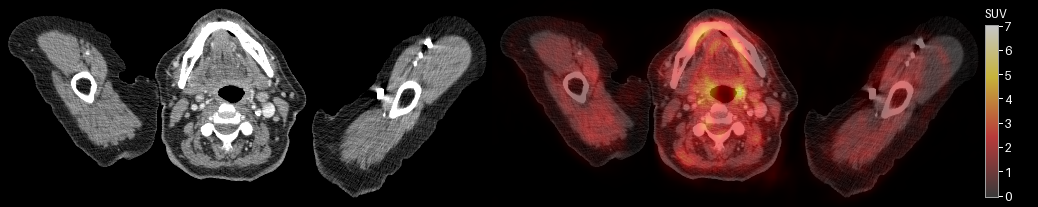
FDG PET/CT, axial view; CT on the left, PET fused with CT on the right.
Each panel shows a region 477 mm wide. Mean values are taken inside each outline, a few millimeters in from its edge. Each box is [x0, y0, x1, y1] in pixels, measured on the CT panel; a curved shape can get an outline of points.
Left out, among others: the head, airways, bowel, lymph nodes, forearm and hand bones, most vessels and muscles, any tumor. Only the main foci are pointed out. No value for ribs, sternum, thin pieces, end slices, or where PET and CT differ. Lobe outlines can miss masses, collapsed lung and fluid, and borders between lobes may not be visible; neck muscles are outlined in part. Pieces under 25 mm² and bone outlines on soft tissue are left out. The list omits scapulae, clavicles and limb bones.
Level of the upper cervical spine.
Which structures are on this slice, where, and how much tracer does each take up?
Cervical vertebrae (parts of two levels): [219, 103, 235, 112] and [210, 114, 223, 121] and [228, 114, 239, 122] and [240, 122, 252, 135] and [200, 123, 212, 135] and [214, 130, 236, 150]
Focal uptake at the level of the upper neck, left of the midline, in front of the spine, at [243, 85, 252, 98]: peak SUV 5.7 in this picture. Focal uptake at the level of the upper neck, near the midline, in front of the spine, at [214, 82, 223, 97]: peak SUV 4.5 in this picture. There is a focus of increased uptake at the level of the upper neck, over 4 cm in front of the spine (peak SUV 4.2 in this picture), at [202, 29, 213, 41].